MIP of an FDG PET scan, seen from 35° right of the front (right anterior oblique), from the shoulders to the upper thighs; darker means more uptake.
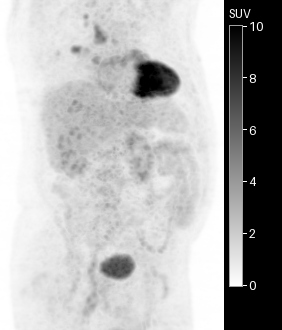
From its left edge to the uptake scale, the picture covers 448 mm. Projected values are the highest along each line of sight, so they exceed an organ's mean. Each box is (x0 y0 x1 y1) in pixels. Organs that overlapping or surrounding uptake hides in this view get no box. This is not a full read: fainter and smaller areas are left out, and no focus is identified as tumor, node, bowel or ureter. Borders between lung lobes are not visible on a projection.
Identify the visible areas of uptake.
Organs that stand out:
- Heart: (93 52 182 105); peak above SUV 10, the top of the scale
- Liver: (40 79 162 177); projected value about SUV 2.4
- Spleen: (127 91 192 138); projected value about SUV 1.7
- Right kidney: (49 119 93 180); peak SUV 4.3 in this picture
- Left kidney: (118 125 157 186); peak SUV 4.7 in this picture
- Urinary bladder: (97 253 136 282); peak SUV 7.5 in this picture
A focus of increased uptake lies in the right lung field, in or next to the right lower lobe, at (70 45 82 54); peak SUV 5.7 in this picture. Focal uptake in the chest, right of the midline, at (92 23 109 45): peak SUV 5.5 in this picture. A focus of increased uptake lies in the chest, left of the midline, at (127 49 143 59); peak SUV 4.8 in this picture. There is a focus of increased uptake in the chest, right of the midline (peak SUV 4.2 in this picture), at (90 55 101 65). There is a focus of increased uptake in the chest, right of the midline (peak SUV 4.0 in this picture), at (83 14 89 20). A focus of increased uptake lies in the chest, near the midline, at (110 38 119 45); peak SUV 3.4 in this picture.